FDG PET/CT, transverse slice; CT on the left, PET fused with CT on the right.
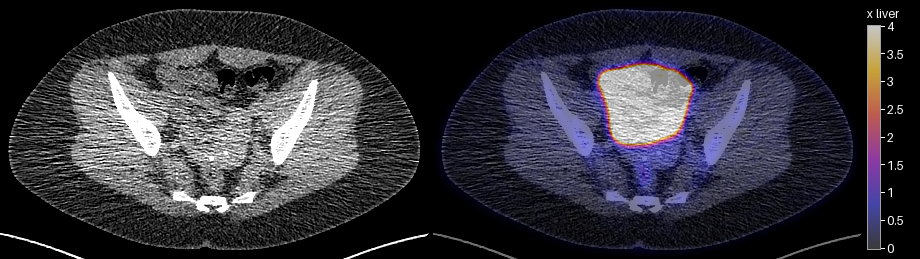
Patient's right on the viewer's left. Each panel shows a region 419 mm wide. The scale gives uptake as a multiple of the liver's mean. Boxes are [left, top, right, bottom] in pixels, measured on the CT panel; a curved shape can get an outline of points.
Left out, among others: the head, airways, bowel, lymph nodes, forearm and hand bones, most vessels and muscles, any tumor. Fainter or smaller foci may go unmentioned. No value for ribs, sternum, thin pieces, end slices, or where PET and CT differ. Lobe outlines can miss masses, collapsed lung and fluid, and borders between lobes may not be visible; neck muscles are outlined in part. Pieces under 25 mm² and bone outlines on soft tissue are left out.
Pelvis.
Left iliac artery at [259, 92, 265, 98]. Right iliac artery: [161, 87, 169, 95]. The left iliac vein is at [249, 99, 258, 115]. Right iliac vein at [167, 96, 175, 112]. The left gluteus maximus is at outline 344,144 352,144 355,149 351,168 325,185 295,195 269,211 255,211 253,203 259,196 296,173 314,169, mean uptake 0.2 times the liver's. Right gluteus maximus outline 79,135 86,136 96,149 119,166 155,181 171,198 171,209 156,209 90,174 76,158 75,141: mean uptake 0.2 times the liver's. Left gluteus medius [299, 76, 358, 163]: mean uptake 0.2 times the liver's. Right gluteus medius, outline 81,73 91,81 104,120 141,156 140,165 130,165 105,151 93,143 82,128 72,100 73,79, mean uptake 0.2 times the liver's. The left gluteus minimus is at [307, 79, 335, 134], mean uptake 0.2 times the liver's. Right gluteus minimus outline 95,72 101,73 106,81 114,108 131,132 131,138 124,137 102,111 93,83: mean uptake 0.2 times the liver's. Left iliopsoas [258, 64, 315, 126]: mean uptake 0.3 times the liver's. Right iliopsoas, [113, 64, 168, 123], mean uptake 0.3 times the liver's. Left ilium outline 313,79 317,79 317,86 311,114 285,160 275,165 270,146 273,133 298,108: mean uptake 0.6 times the liver's. The right ilium is at outline 109,72 115,76 131,105 157,129 160,136 157,154 149,155 144,151 119,114, mean uptake 0.6 times the liver's. Sacrum [173, 192, 229, 212] and [233, 192, 255, 203]: mean uptake 0.4 times the liver's.
Further areas of uptake in the abdomen or pelvis: [164, 63, 259, 145]; peak over 4 x liver, where the scale ends.